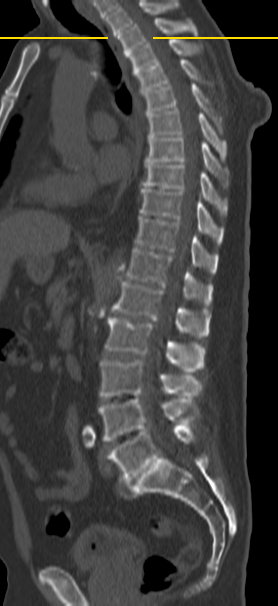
The yellow line on this side view shows where the following axial slice lies.
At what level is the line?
The slice is at T3.
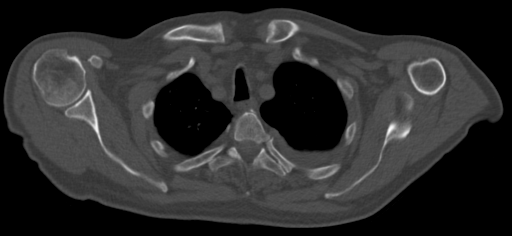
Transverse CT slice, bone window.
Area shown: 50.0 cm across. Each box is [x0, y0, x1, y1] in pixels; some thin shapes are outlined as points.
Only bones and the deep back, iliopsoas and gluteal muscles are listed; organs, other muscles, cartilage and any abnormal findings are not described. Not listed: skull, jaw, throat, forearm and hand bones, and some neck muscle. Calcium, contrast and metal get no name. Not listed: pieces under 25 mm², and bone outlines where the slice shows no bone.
The T3 vertebra is at [234, 112, 268, 142]. Part of T4 at [254, 149, 284, 176] and [209, 156, 230, 168] and [229, 147, 239, 159]. Left 1st rib at [294, 48, 316, 66]. Left 2nd rib: [338, 81, 352, 98]. Left 3rd rib: [345, 123, 354, 144]. The left 4th rib is at [307, 164, 337, 179] and [267, 140, 292, 171]. Right 1st rib: [167, 58, 193, 81]. Right 2nd rib: [143, 101, 154, 117]. Right 3rd rib at [152, 141, 166, 155]. The right 4th rib is at outline 217,147 222,148 199,165 185,170 176,168 182,162. The left clavicle is at [266, 20, 302, 42]. The right clavicle is at [162, 24, 223, 41]. Left humerus: [406, 56, 445, 95]. Right humerus at [33, 48, 86, 107]. The left scapula is at outline 403,93 410,95 414,102 409,114 408,133 402,139 392,139 386,144 375,168 348,195 327,198 326,192 338,192 349,186 376,163 390,120 404,114. The right scapula is at outline 87,88 96,105 105,146 133,169 142,174 148,172 154,180 164,182 165,190 126,170 107,154 87,123 65,114 65,108 and [88, 55, 102, 68]. Left deep back muscles at [252, 170, 283, 197]. Right deep back muscles at [208, 166, 242, 192].